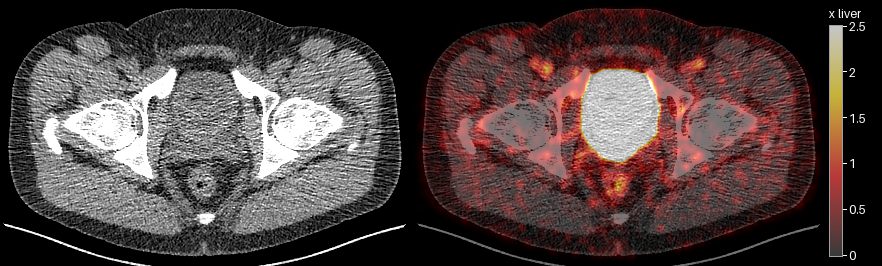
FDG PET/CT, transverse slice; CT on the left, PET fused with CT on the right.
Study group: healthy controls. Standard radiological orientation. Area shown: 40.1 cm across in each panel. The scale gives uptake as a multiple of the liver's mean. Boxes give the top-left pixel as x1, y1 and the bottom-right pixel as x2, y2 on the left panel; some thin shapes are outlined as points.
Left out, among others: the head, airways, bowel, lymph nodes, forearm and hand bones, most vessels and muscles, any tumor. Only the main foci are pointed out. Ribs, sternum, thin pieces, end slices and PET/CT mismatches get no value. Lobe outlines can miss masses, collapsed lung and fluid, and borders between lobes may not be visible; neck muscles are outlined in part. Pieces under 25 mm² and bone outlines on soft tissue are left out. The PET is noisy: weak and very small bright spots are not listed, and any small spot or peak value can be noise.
The slice passes through the pelvis.
[{"structure": "urinary bladder", "location": "x1=172 y1=71 x2=237 y2=135", "uptake": "peak above 2.5 times the liver's mean, the top of the scale"}, {"structure": "left femoral artery", "location": "x1=281 y1=59 x2=289 y2=67"}, {"structure": "right femoral artery", "location": "x1=116 y1=59 x2=125 y2=67"}, {"structure": "left femoral vein", "location": "x1=267 y1=61 x2=282 y2=77"}, {"structure": "right femoral vein", "location": "x1=124 y1=59 x2=139 y2=73"}, {"structure": "left gluteus maximus", "location": "x1=233 y1=155 x2=371 y2=232", "uptake": "mean uptake 0.2 times the liver's"}, {"structure": "right gluteus maximus", "location": "x1=36 y1=156 x2=177 y2=234", "uptake": "mean uptake 0.2 times the liver's"}, {"structure": "right gluteus medius", "location": "x1=29 y1=93 x2=45 y2=127", "uptake": "mean uptake 0.3 times the liver's"}, {"structure": "left iliopsoas", "location": "x1=287 y1=61 x2=328 y2=101", "uptake": "mean uptake 0.3 times the liver's"}, {"structure": "right iliopsoas", "location": "x1=89 y1=62 x2=119 y2=90", "uptake": "mean uptake 0.2 times the liver's"}, {"structure": "left acetabulum, superior pubic ramus and ischium", "location": "outline 232,68 279,96 268,121 281,139 299,148 293,160 262,178 257,176 263,158 263,111 257,98 244,97 233,84", "uptake": "mean uptake 0.5 times the liver's"}, {"structure": "right acetabulum, superior pubic ramus and ischium", "location": "outline 170,67 177,71 174,86 168,95 157,98 148,107 146,158 152,177 147,178 116,160 113,148 131,141 140,127 141,116 132,107 132,99 147,85 162,78", "uptake": "mean uptake 0.5 times the liver's"}, {"structure": "coccyx or lowest sacrum", "location": "x1=198 y1=213 x2=214 y2=223"}, {"structure": "left femur", "location": "x1=273 y1=97 x2=345 y2=149 and x1=348 y1=142 x2=357 y2=151", "uptake": "mean uptake 0.2 times the liver's"}, {"structure": "right femur", "location": "x1=42 y1=99 x2=137 y2=154", "uptake": "mean uptake 0.2 times the liver's"}]
Increased uptake in or close to the urinary bladder lies at x1=168 y1=69 x2=245 y2=161; peak above 2.5 times the liver's mean, the top of the scale. The bladder's uptake reaches beyond its CT outline.